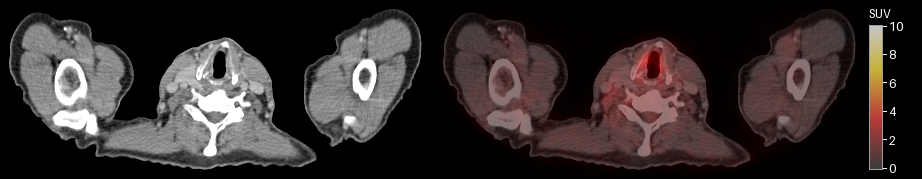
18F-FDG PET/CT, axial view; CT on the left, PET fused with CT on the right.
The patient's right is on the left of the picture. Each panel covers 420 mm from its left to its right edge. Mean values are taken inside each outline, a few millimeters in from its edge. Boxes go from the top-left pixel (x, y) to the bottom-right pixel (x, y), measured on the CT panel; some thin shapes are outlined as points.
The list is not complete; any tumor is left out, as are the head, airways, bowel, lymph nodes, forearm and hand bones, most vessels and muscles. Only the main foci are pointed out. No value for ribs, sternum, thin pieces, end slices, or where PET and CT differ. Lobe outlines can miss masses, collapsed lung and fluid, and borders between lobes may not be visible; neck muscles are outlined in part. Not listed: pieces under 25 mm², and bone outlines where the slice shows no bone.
Lower neck.
The right lobe of the thyroid is at (189, 79) to (194, 84). The left paraspinal muscles (part) are at (222, 127) to (244, 148), mean SUV 0.8. Right paraspinal muscles (part) (177, 124) to (205, 146): mean SUV 0.9. Right clavicle at (86, 114) to (97, 133). Left humerus, (353, 58) to (375, 100), mean SUV 0.8. Right humerus, (55, 58) to (87, 107), mean SUV 0.8. Left scapula at (344, 116) to (356, 126). Right scapula (53, 105) to (89, 129): mean SUV 0.7. Cervical vertebrae (parts of two levels), (192, 91) to (249, 110) and (185, 104) to (218, 126) and (228, 107) to (242, 116) and (210, 117) to (240, 133) and (205, 133) to (216, 154), mean SUV 1.4.
A focus of increased uptake lies in the lower neck, near the midline, in front of the spine, at (204, 53) to (216, 70); SUV up to 3.8 here. Focal uptake in the lower neck, near the midline, in front of the spine, at (224, 55) to (230, 72): SUV up to 3.5 here.